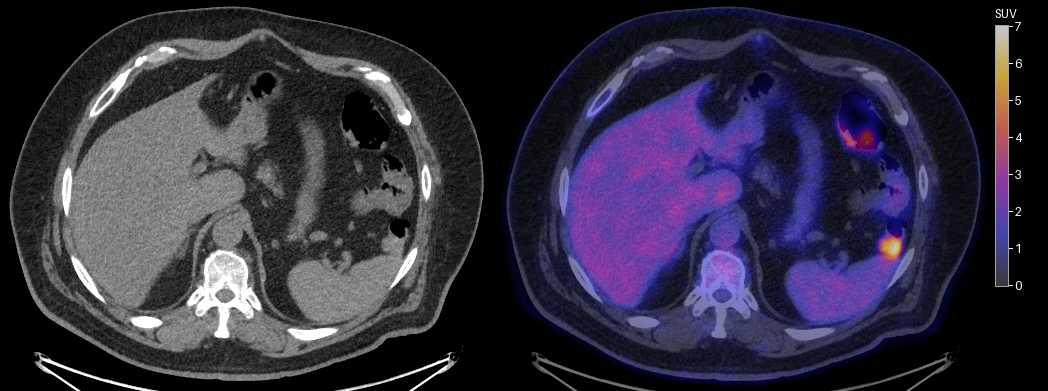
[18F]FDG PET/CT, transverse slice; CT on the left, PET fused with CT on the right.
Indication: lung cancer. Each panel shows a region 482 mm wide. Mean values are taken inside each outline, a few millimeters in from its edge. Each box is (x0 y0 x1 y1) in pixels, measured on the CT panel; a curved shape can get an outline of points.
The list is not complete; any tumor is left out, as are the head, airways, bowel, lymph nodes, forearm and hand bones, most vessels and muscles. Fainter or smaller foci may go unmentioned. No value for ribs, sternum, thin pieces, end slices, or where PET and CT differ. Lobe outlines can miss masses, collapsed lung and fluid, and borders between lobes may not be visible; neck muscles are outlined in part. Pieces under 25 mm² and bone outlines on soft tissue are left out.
Abdominal level.
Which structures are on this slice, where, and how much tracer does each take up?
Anatomy and uptake:
- Right adrenal gland: (177 229 194 257)
- Liver: (72 76 246 306); SUVmean 2.2
- Pancreas: (258 162 280 192)
- Spleen: (287 255 400 323); SUVmean 1.9, similar to the liver
- Stomach: (226 70 283 143) and (290 121 325 238); SUVmean 1.1, below the liver
- Aorta: (212 216 242 246); SUVmean 1.7, below the liver
- Inferior vena cava: (187 202 214 223); SUVmean 1.8, below the liver
- Portal and splenic vein: (192 161 206 174) and (340 252 349 268)
- Left deep back muscles: (229 314 289 351); SUVmean 0.5
- Right deep back muscles: (157 311 216 347); SUVmean 0.5
- Vertebrae (parts of two levels): (196 251 252 317) and (216 314 227 337); SUVmean 1.8
- Right ribs: outline 115,81 119,88 114,96 99,112 91,116 91,110 97,100 and (63 169 70 215) and outline 72,258 78,262 89,277 103,301 95,296 83,283 75,269 and (188 286 203 304) and (133 318 161 326)
- Left ribs: (422 166 429 199) and (391 249 416 287) and (246 289 260 308) and (288 329 335 339)
There is also increased uptake at (367 134 371 138) (peak SUV 4.1 in this picture), outside the named organs. Uptake is also increased at (384 238 404 258) (peak SUV 6.9 in this picture).